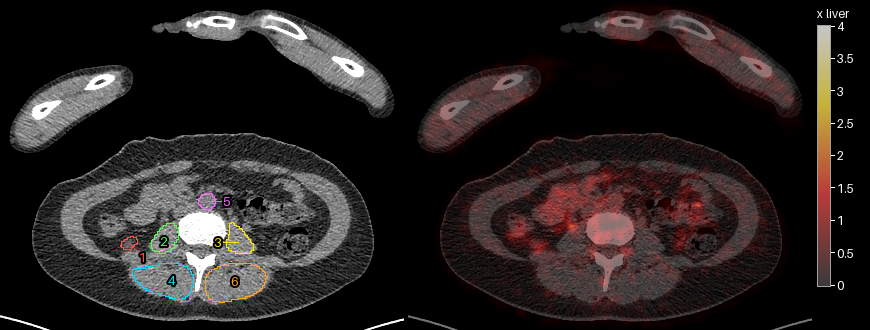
18F-FDG PET/CT, transverse slice; left: CT; right: fused PET/CT.
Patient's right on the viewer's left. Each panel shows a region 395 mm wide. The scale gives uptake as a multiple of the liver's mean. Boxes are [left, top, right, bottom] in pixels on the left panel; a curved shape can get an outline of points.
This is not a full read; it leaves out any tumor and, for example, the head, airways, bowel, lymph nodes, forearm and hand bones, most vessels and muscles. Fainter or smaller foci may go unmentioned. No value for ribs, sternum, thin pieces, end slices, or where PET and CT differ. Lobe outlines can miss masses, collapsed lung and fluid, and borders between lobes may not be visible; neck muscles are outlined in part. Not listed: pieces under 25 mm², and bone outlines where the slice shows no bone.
Abdominal level.
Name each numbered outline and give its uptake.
1: right kidney
2: right psoas, mean uptake 0.3 times the liver's
3: left psoas, mean uptake 0.1 times the liver's
4: right deep back muscles, mean uptake 0.2 times the liver's
5: aorta, mean uptake 0.6 times the liver's
6: left deep back muscles, mean uptake 0.1 times the liver's
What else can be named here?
Vertebra: [179, 212, 225, 245] and outline 188,252 200,260 213,254 213,264 208,265 202,271 198,290 195,290 197,269 193,264 189,264 186,254; mean uptake 0.7 times the liver's